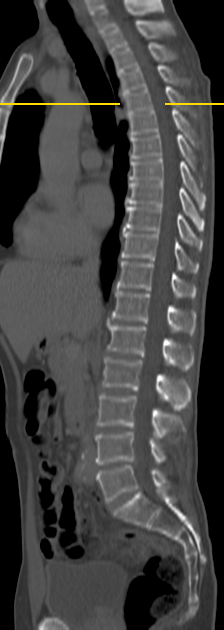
Sagittal CT along the spine; the yellow line, broken over the vertebra, marks the level of the next picture.
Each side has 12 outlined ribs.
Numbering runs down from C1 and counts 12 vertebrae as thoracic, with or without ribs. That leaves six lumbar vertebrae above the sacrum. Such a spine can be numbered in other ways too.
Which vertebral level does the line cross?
The line crosses the T5 vertebral body.
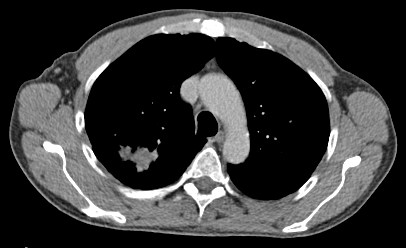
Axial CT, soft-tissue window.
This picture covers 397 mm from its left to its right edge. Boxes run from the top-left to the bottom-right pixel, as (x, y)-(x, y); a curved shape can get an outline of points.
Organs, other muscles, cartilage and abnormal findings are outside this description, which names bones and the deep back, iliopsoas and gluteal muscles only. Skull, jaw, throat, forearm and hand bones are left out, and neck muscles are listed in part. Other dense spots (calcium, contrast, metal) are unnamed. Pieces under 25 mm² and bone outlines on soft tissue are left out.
| Structure | Location |
|---|---|
| T5 | (189, 148)-(222, 181) and outline (187, 183) (198, 194) (219, 193) (223, 190) (225, 195) (207, 202) (200, 215) (200, 206) (197, 200) (184, 189) (184, 185) |
| part of T6 | (212, 188)-(222, 192) |
| left rib 2 | (258, 42)-(271, 48) |
| left rib 3 | (309, 73)-(330, 99) |
| left rib 4 | (328, 129)-(336, 159) |
| left rib 5 | (295, 176)-(316, 199) |
| left rib 6 | (223, 184)-(233, 192) |
| right rib 3 | (86, 63)-(108, 88) |
| right rib 4 | (77, 113)-(83, 132) |
| right rib 5 | (83, 145)-(103, 175) |
| right rib 6 | outline (186, 172) (188, 177) (182, 184) (158, 197) (155, 195) (130, 196) (124, 192) (124, 190) (137, 191) (138, 193) (140, 191) (164, 190) (177, 184) |
| sternum | (198, 19)-(224, 35) |
| left scapula | outline (354, 156) (359, 157) (359, 162) (345, 171) (339, 190) (318, 209) (306, 228) (285, 231) (285, 227) (307, 218) (338, 187) (344, 162) |
| right scapula | outline (45, 142) (62, 148) (66, 171) (79, 189) (101, 209) (119, 212) (124, 216) (124, 221) (86, 213) (83, 209) (88, 204) (66, 176) (62, 158) (46, 150) |
| left paraspinal muscles | (207, 199)-(242, 221) |
| right paraspinal muscles | (163, 197)-(196, 221) |